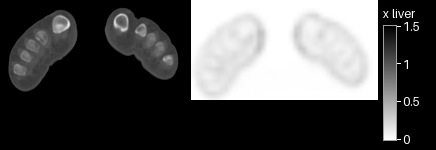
18F-FDG PET/CT, transverse slice (bone window); CT on the left, PET in inverted gray scale on the right.
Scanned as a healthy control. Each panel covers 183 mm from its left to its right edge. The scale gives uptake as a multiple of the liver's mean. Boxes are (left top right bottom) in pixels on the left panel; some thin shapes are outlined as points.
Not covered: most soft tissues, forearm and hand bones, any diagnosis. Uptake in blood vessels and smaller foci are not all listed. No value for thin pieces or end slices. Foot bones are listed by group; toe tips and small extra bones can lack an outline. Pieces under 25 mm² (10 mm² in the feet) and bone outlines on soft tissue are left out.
The slice passes through the ankles or feet.
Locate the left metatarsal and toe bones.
Outline 142,23 146,32 153,33 156,40 163,44 164,49 161,54 157,55 154,47 149,46 146,40 136,32 137,27 and (113 13 128 32) and (163 55 172 65).
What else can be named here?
Right metatarsal and toe bones: (20 30 47 61) and (52 15 69 35) and (14 64 25 74); mean uptake 0.1 times the liver's